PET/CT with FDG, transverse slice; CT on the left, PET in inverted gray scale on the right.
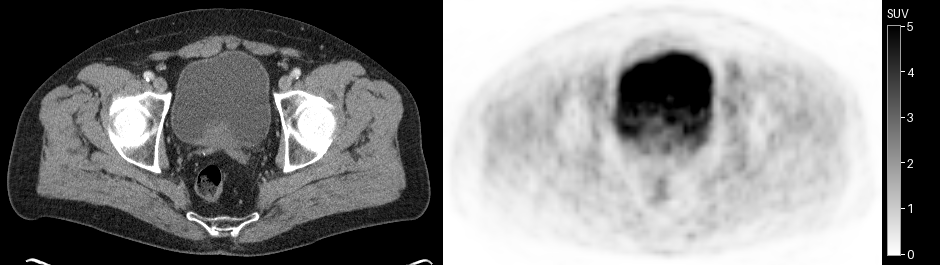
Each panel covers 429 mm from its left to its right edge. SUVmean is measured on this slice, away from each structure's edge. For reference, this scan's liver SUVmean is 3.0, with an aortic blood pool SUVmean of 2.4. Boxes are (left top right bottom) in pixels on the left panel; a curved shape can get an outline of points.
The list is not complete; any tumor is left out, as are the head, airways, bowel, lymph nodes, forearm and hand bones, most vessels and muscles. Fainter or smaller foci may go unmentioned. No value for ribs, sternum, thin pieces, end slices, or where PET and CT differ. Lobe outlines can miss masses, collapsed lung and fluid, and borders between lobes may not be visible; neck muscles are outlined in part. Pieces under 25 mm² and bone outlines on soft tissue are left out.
The slice passes through the pelvis.
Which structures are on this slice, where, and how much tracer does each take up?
On this slice:
Urinary bladder: (172 52 269 148); peak above SUV 5, the top of the scale
Left external iliac or femoral artery: (291 67 301 77)
Right external iliac or femoral artery: (143 72 153 80)
Left external iliac or femoral vein: (278 75 291 89)
Right external iliac or femoral vein: (152 76 167 91)
Left gluteus maximus: outline 392,158 401,172 401,188 390,199 328,212 271,236 254,239 246,236 246,230 252,224 267,217 306,187 356,175; SUVmean 0.8
Right gluteus maximus: outline 52,156 69,169 142,187 193,224 193,236 158,228 116,206 51,194 43,185 43,175; SUVmean 0.7
Left gluteus medius: (340 98 396 171); SUVmean 1.0
Right gluteus medius: (41 101 91 168); SUVmean 1.2
Left gluteus minimus: outline 354,92 364,100 364,125 341,157 333,163 326,163 348,125 349,96; SUVmean 1.3
Right gluteus minimus: outline 86,101 93,106 94,119 119,157 112,157 98,148 81,131 81,110; SUVmean 1.4
Left iliopsoas: (298 66 353 92); SUVmean 1.2
Right iliopsoas: (92 67 145 94); SUVmean 1.0
Left ilium and acetabulum: (274 90 334 171); SUVmean 1.5
Right ilium and acetabulum: (111 90 171 172); SUVmean 1.2
Sacrum: (186 212 257 234); SUVmean 0.6
Left femur: (296 104 337 143); SUVmean 0.7
Right femur: (113 107 147 141)
On PET there is increased uptake at (177 54 267 123), (179 124 192 132) and (241 124 253 133), in or next to the urinary bladder (brightest of these: peak above SUV 5, the top of the scale).